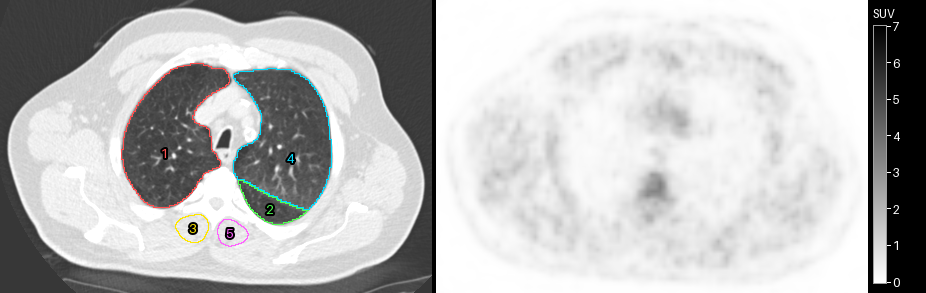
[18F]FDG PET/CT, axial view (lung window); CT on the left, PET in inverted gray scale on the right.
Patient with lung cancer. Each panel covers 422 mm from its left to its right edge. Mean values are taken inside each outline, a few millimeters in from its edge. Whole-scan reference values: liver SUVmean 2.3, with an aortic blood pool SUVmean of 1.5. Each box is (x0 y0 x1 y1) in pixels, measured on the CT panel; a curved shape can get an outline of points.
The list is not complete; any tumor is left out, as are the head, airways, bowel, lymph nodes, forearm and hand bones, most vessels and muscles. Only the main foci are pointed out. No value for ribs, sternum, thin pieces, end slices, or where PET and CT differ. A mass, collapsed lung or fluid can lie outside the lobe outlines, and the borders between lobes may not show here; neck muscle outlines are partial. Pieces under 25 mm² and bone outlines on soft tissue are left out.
The slice passes through the chest.
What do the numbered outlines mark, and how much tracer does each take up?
1: right upper lobe, SUVmean about 0.3, well below the liver
2: left lower lobe, SUVmean about 0.4, well below the liver
3: right deep back muscles, SUVmean about 0.8
4: left upper lobe, SUVmean about 0.3, well below the liver
5: left deep back muscles, SUVmean about 0.8
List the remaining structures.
Left scapula: outline 352,202 365,206 366,211 352,211 338,232 310,242 301,250 296,260 274,262 282,253 336,231 344,223
Right scapula: outline 71,166 83,167 83,191 91,202 109,218 137,227 143,244 141,249 133,232 113,222 103,228 99,240 93,241 85,236 96,225 98,216 82,196 80,181 66,174; SUVmean about 1.1
Sternum: (220 45 252 69)
Vertebrae (parts of two levels): (213 168 232 178) and outline 217,173 232,180 231,204 246,216 246,222 224,215 212,227 209,217 200,210 184,212 186,206 203,199 204,183; SUVmean about 2.2
Right ribs: (147 53 188 85) and (110 140 120 175) and (175 184 201 209) and (132 205 162 219)
Left ribs: (330 113 342 175) and outline 237,189 248,208 263,222 281,228 301,223 305,227 294,235 273,238 250,221 235,203